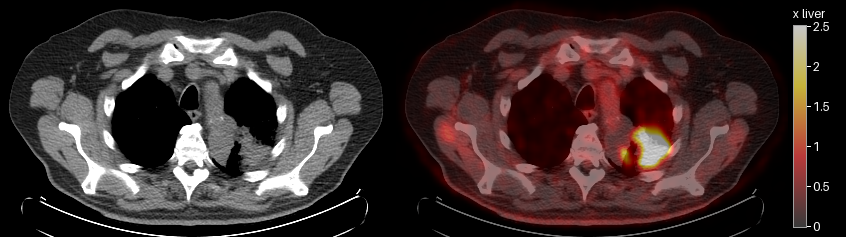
18F-FDG PET/CT, transverse slice; left: CT; right: fused PET/CT.
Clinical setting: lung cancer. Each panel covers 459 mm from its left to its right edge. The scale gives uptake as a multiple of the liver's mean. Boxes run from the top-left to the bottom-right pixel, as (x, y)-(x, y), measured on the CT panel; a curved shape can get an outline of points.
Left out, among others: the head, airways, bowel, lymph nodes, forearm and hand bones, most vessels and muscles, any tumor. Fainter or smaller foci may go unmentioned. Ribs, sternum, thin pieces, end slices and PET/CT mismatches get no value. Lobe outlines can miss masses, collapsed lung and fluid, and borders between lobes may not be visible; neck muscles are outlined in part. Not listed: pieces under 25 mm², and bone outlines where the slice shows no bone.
Thoracic level.
[{"structure": "left upper lobe", "location": "(225, 80)-(273, 122) and (218, 165)-(237, 173)", "uptake": "mean uptake 0.3 times the liver's"}, {"structure": "right upper lobe", "location": "(113, 76)-(189, 166)", "uptake": "mean uptake 0.2 times the liver's"}, {"structure": "aorta", "location": "(206, 94)-(232, 149)", "uptake": "mean uptake 0.5 times the liver's"}, {"structure": "left deep back muscles", "location": "(194, 180)-(224, 201)", "uptake": "mean uptake 0.3 times the liver's"}, {"structure": "right deep back muscles", "location": "(154, 177)-(184, 201)", "uptake": "mean uptake 0.3 times the liver's"}, {"structure": "left clavicle", "location": "(214, 48)-(238, 65)", "uptake": "mean uptake 0.3 times the liver's"}, {"structure": "right clavicle", "location": "(159, 43)-(183, 62)", "uptake": "mean uptake 0.3 times the liver's"}, {"structure": "left scapula", "location": "outline (329, 125) (330, 132) (320, 136) (313, 153) (298, 172) (299, 179) (307, 189) (305, 193) (297, 194) (287, 187) (258, 192) (259, 186) (267, 179) (292, 171) (311, 152) (315, 129)", "uptake": "mean uptake 0.2 times the liver's"}, {"structure": "right scapula", "location": "outline (62, 122) (79, 128) (81, 148) (93, 162) (125, 173) (136, 184) (137, 190) (133, 192) (122, 179) (112, 174) (104, 174) (94, 191) (86, 192) (82, 185) (89, 172) (88, 164) (79, 152) (74, 137) (59, 127)", "uptake": "mean uptake 0.3 times the liver's"}, {"structure": "sternum", "location": "(175, 36)-(223, 53)"}, {"structure": "vertebrae (parts of two levels)", "location": "(178, 127)-(205, 149) and (179, 151)-(202, 166) and outline (175, 169) (188, 177) (204, 171) (207, 174) (193, 188) (187, 198) (183, 184) (174, 173)", "uptake": "mean uptake 0.5 times the liver's"}, {"structure": "right ribs", "location": "(122, 67)-(143, 89) and (104, 98)-(113, 115) and (104, 131)-(114, 148) and (170, 151)-(177, 160) and (120, 164)-(140, 172)"}, {"structure": "left ribs", "location": "(249, 72)-(270, 92) and (277, 106)-(285, 122) and (272, 139)-(284, 156) and (205, 154)-(213, 165) and (244, 171)-(264, 181)"}]
There is a focus of increased uptake in the chest, left of the midline, next to a left rib (peak above 2.5 times the liver's mean, the top of the scale), at (237, 127)-(274, 167). Focal uptake in the chest, left of the midline, at (225, 149)-(232, 161): peak uptake 2.0 times the liver's mean.